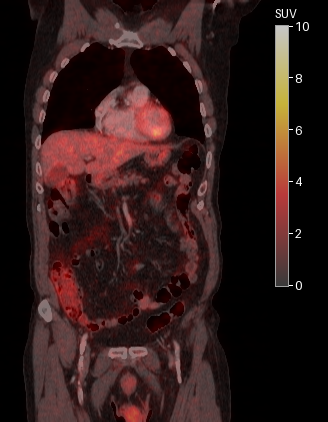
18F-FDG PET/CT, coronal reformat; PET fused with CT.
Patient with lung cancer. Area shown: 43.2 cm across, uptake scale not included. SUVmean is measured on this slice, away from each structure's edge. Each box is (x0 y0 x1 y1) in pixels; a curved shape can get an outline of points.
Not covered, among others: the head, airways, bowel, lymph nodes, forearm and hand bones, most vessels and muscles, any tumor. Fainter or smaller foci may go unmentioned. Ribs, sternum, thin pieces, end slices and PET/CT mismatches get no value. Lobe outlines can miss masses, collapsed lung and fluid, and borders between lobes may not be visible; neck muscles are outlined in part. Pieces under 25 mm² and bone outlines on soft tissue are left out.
The plane lies in the front part of the trunk.
Gallbladder (46 163 67 187): SUVmean 2.4. The liver is at (40 131 154 181), SUVmean 2.7. The right lower lobe is at (41 135 47 142). Right middle lobe, (43 86 105 134), SUVmean 0.4. Left upper lobe (130 47 203 140): SUVmean 0.4. The right upper lobe is at (53 43 123 93), SUVmean 0.4. Pancreas: (112 173 145 192). Stomach, (143 146 170 166) and (89 171 118 188), SUVmean 2.1. Myocardium (135 103 172 142): SUVmean 3.2. The right atrium is at (94 90 120 130), SUVmean 1.5. Left ventricle, (144 111 168 138), SUVmean 3.0. Right ventricle (106 90 148 143): SUVmean 2.0. The left external iliac or femoral artery is at (173 339 179 359). The right external iliac or femoral artery is at (77 334 86 368). The left femoral vein is at (168 351 171 359). Right femoral vein at (83 345 89 365). Portal and splenic vein at (85 156 90 160). Pulmonary artery at (133 84 148 93). The right iliopsoas is at (52 317 76 365), SUVmean 0.9. The left pubic bone near the pubic tubercle is at (129 347 146 359), SUVmean 1.2. Right ilium (38 300 50 322): SUVmean 0.5. Right pubic bone (108 347 126 359): SUVmean 1.1. Sternum at (113 30 141 48). Right ribs at (80 43 88 52) and (61 60 68 67) and (49 71 56 82) and (43 90 48 100) and (39 111 44 121) and (35 135 40 149) and (35 163 40 175) and (35 184 42 192) and (37 204 38 209). Left ribs at (168 49 175 55) and (183 62 189 72) and (195 81 201 93) and (200 103 204 115) and (204 126 210 136) and (206 152 210 168) and (198 182 205 194).
A focus of increased uptake lies in the region below the hip bones, near the midline, at (128 414 134 421); peak SUV 4.3 in this picture.